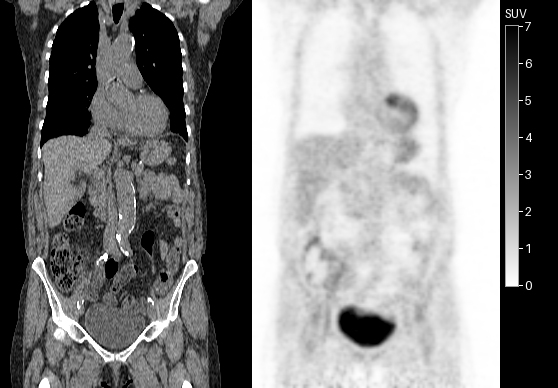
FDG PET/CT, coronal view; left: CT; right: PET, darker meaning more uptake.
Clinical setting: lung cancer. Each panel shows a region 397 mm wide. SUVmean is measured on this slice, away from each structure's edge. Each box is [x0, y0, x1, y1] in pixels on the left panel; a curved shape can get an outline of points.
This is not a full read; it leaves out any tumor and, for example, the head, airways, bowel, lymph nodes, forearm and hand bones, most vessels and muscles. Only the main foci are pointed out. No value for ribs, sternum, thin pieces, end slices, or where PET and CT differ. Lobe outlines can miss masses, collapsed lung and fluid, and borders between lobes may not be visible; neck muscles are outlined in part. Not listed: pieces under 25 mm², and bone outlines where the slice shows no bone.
The plane lies in the middle of the trunk.
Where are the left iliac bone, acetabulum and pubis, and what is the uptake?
Outline 190,259 195,262 196,269 192,275 185,279 182,285 178,305 176,306 176,318 166,321 159,335 151,340 141,338 131,353 126,356 125,361 115,359 115,354 128,349 150,322 166,318 172,294 179,286 186,261; mean SUV 1.6.
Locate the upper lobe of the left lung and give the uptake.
At [129, 4, 185, 132]; mean SUV 0.3.
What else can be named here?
Right iliopsoas muscle: outline 81,276 84,277 84,280 75,300 74,316 69,318 66,316 50,281 64,296 70,296 and [49, 345, 62, 363]; mean SUV 1.8
Right ribs: [80, 2, 88, 6] and [66, 9, 72, 14] and [52, 26, 56, 33] and [48, 39, 51, 46] and [46, 52, 49, 59] and [44, 71, 48, 81] and [42, 96, 47, 106] and [40, 120, 42, 128] and [38, 146, 39, 156] and [38, 171, 40, 179]
Upper lobe of the right lung: [48, 2, 98, 93]; mean SUV 0.3
Lower lobe of the left lung: [179, 131, 187, 138]
Right common iliac vein: [102, 242, 109, 250]
Right femur: [54, 326, 65, 340] and [38, 377, 49, 387]
Lower lobe of the right lung: outline 85,120 88,120 88,125 84,134 71,134 70,132 58,134 57,136 50,136 42,141 40,145 41,131 44,133 61,131 68,127 77,126
Heart muscle: outline 138,94 155,94 164,101 168,117 164,128 157,134 152,136 132,134 122,123 122,112 124,112 126,119 133,127 142,131 155,129 160,123 162,111 157,101 154,98 141,98 139,100 135,98; mean SUV 2.1
Left iliopsoas muscle: outline 179,276 181,276 178,286 171,294 164,314 162,316 154,316 152,314 153,296 156,298 164,296 174,286 and [165, 336, 182, 361]; mean SUV 1.7
Right external iliac vein: [78, 304, 84, 314]
Right gluteus minimus: [38, 281, 48, 331]; mean SUV 1.2
Left ventricle: [122, 97, 161, 130]; mean SUV 2.4
Gallbladder: outline 80,187 82,187 81,196 70,207 66,209 66,202 70,201 77,194
Right ventricle: [115, 120, 122, 128]
Left humerus: [198, 0, 208, 3]
Pancreas: [92, 180, 105, 205] and [133, 163, 143, 175]; mean SUV 1.5
Portal or splenic vein: [75, 163, 103, 177] and [132, 163, 134, 168]; mean SUV 1.5
Liver: [41, 135, 111, 228]; mean SUV 1.9
Left femur: [182, 379, 191, 387]
Aorta: [113, 163, 134, 237] and [110, 36, 131, 66] and [106, 81, 128, 106]; mean SUV 1.4
Pulmonary artery: [119, 64, 141, 87]; mean SUV 1.2
Right iliac artery: [96, 253, 106, 265] and [77, 292, 84, 306]
Left iliac vein: [109, 244, 121, 258]
Bladder: [85, 306, 143, 348]; peak above the display maximum of SUV 7
Left external iliac or femoral vein: [146, 304, 153, 318]
Left gluteus minimus: [180, 283, 192, 329]; mean SUV 1.0
Stomach with its contents: [140, 139, 171, 166]; mean SUV 2.4
Left common iliac artery: [119, 238, 131, 256]; mean SUV 1.6
Left iliac artery: [147, 296, 152, 305]
Right gluteus medius: [24, 274, 37, 333]; mean SUV 1.3
IVC: [107, 193, 115, 231] and [88, 124, 109, 140]; mean SUV 1.4
Right lobe of the thyroid: [108, 0, 113, 6]
Middle lobe of the right lung: [41, 84, 96, 132]; mean SUV 0.3
Left lobe of the thyroid: [124, 0, 128, 6]
Right atrium: [89, 90, 121, 126]; mean SUV 1.4
Left ribs: [152, 4, 159, 8] and [165, 13, 173, 20] and [179, 32, 182, 40] and [181, 49, 184, 53] and [181, 64, 185, 70] and [183, 82, 185, 91] and [185, 105, 189, 113] and [186, 126, 190, 134] and [186, 152, 189, 162] and [188, 178, 189, 183]
Left gluteus medius: [190, 276, 204, 323]; mean SUV 1.2
Right pelvic bone: outline 36,257 40,257 43,261 45,276 65,316 77,322 101,349 110,352 112,361 104,361 101,354 87,340 82,342 73,340 67,331 52,320 52,307 45,285 32,267; mean SUV 1.8